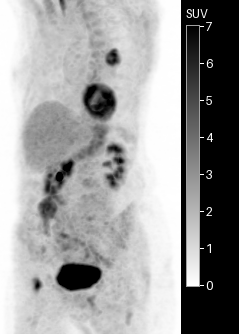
FDG PET of the trunk, maximum intensity projection, seen from 45° left of the front (left anterior oblique), shoulders to thighs, in inverted gray scale.
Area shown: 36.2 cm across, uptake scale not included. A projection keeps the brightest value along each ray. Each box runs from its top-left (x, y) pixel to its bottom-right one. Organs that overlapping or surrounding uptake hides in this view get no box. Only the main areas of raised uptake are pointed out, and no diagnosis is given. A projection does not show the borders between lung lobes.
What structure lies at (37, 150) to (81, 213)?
Right kidney, peak above SUV 7, the top of the scale.
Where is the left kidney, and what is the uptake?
At (97, 138) to (131, 196); peak above SUV 7, the top of the scale.
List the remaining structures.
Spleen: (104, 123) to (134, 144); projected value about SUV 1.9
Heart: (51, 71) to (117, 124); peak above SUV 7, the top of the scale
Urinary bladder: (53, 257) to (103, 292); peak above SUV 7, the top of the scale
There is a focus of increased uptake over the right gluteus maximus (peak above SUV 7, the top of the scale), at (32, 278) to (41, 291). A focus of increased uptake lies in the left lung field, in or next to the left upper lobe, at (104, 48) to (120, 66); peak SUV 6.9 in this picture. A focus of increased uptake lies in the lower neck, near the midline, at (58, 0) to (66, 12); peak SUV 5.7 in this picture.
Further areas of uptake project over the abdomen or pelvis at (59, 233) to (69, 238); peak SUV 4.9 in this picture.